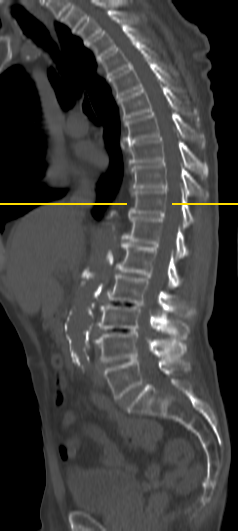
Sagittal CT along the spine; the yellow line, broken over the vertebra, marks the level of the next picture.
The line runs through the body of T11.
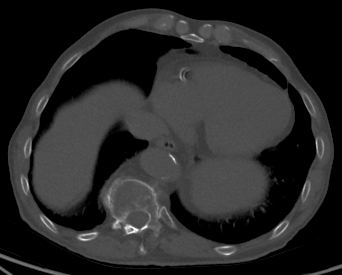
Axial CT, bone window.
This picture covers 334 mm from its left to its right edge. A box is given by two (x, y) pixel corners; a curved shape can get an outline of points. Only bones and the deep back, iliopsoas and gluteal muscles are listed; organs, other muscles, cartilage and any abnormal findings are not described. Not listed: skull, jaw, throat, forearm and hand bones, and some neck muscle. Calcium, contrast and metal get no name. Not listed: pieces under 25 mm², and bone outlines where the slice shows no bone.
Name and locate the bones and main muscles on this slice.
[{"structure": "part of T10", "location": "(140, 245)-(145, 253)"}, {"structure": "T11", "location": "(107, 179)-(160, 235)"}, {"structure": "sternum", "location": "(181, 33)-(202, 41)"}, {"structure": "left paraspinal muscles", "location": "(148, 235)-(206, 255)"}, {"structure": "right paraspinal muscles", "location": "(90, 237)-(136, 256)"}, {"structure": "right ribs", "location": "(61, 54)-(79, 71) and (35, 97)-(46, 116) and (24, 139)-(31, 158) and (21, 176)-(28, 195) and (40, 215)-(56, 232) and (77, 232)-(98, 240)"}, {"structure": "left ribs", "location": "(273, 58)-(278, 65) and (302, 94)-(315, 116) and (316, 138)-(323, 159) and (301, 182)-(309, 202) and (159, 207)-(172, 224) and (270, 221)-(287, 238) and (214, 246)-(235, 255)"}]